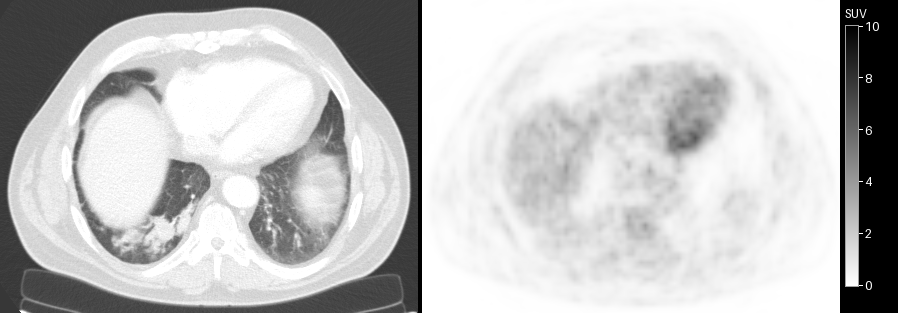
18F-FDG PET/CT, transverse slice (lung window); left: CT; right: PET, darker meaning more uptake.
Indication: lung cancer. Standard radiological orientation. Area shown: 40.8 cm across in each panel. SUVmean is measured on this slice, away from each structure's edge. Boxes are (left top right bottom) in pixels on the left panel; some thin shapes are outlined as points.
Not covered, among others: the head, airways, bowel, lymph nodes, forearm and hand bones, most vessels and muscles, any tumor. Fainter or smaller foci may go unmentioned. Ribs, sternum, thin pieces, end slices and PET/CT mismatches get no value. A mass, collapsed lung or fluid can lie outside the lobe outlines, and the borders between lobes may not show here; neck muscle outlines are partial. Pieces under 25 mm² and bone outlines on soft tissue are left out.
Lower chest and upper abdomen.
The liver is at (81 106 165 220), SUVmean 2.2. The left lower lobe is at (249 149 350 265), SUVmean 0.6, well below the liver. The right lower lobe is at outline 80,127 83,127 83,138 76,168 90,209 104,225 124,230 119,238 111,238 114,246 125,248 122,244 128,242 126,247 134,250 142,243 156,248 174,235 182,234 180,240 174,240 176,246 162,259 143,265 123,262 110,254 89,228 72,171 and (148 159 208 222), SUVmean 0.6, well below the liver. Right middle lobe, outline 130,69 148,69 154,73 153,85 162,98 160,102 150,92 138,88 128,97 112,97 101,103 80,126 81,109 95,87 109,73, SUVmean 0.3, well below the liver. Left upper lobe, (300 92 347 160), SUVmean 0.2, well below the liver. Spleen at (304 187 319 203). The myocardium is at outline 291,69 311,79 316,90 313,108 282,151 258,157 252,150 276,141 300,114 308,100 308,84 297,78 275,83 240,119 236,129 229,125 227,118 244,93 260,79, SUVmean 2.5, similar to the liver. Left atrium (218 133 250 160): SUVmean 1.8, below the liver. Right atrium, (164 75 225 155), SUVmean 1.6, below the liver. Left ventricle (235 79 308 149): SUVmean 3.9, above the liver. Right ventricle (189 56 290 118): SUVmean 1.8, below the liver. Aorta, (223 175 257 206), SUVmean 1.7, below the liver. The inferior vena cava is at (183 144 194 155). Left deep back muscles (221 258 268 286): SUVmean 1.0. Right deep back muscles, (167 258 213 286), SUVmean 0.9. Sternum at (195 33 219 52). Vertebrae (parts of two levels) (187 206 248 265) and (215 256 220 274): SUVmean 2.3. Right ribs at (69 89 83 125) and (63 147 71 180) and (72 207 97 251) and outline 194,231 198,237 197,242 183,260 156,274 146,274 177,252. Left ribs: outline 326,73 330,73 342,87 350,108 343,108 324,75 and (352 136 360 172) and (349 195 360 229) and outline 239,235 257,256 283,269 303,269 323,260 325,262 300,277 283,277 255,262 238,242.